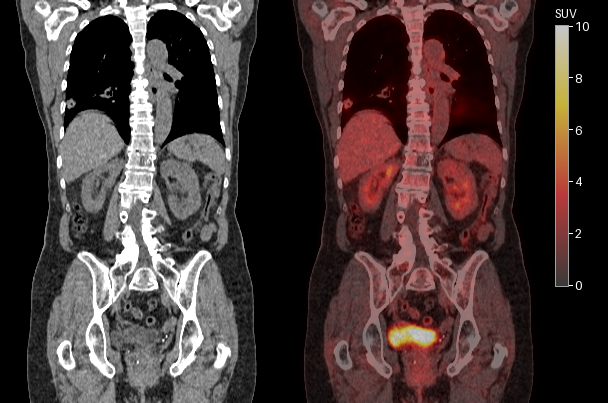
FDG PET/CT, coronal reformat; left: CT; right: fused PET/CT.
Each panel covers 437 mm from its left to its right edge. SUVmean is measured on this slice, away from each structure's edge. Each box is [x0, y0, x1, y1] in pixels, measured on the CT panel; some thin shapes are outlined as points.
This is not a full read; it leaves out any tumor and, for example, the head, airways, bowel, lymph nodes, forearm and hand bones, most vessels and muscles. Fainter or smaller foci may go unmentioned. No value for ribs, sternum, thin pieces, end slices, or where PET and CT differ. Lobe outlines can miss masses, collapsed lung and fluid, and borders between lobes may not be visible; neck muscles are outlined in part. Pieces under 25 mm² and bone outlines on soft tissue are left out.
The plane lies in the back part of the trunk.
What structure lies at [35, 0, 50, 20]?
Right humerus, SUVmean about 0.6.
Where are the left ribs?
At [148, 4, 175, 10] and [185, 13, 194, 20] and [200, 28, 206, 35] and [207, 41, 213, 50] and [211, 54, 215, 65] and [216, 75, 218, 85] and [217, 96, 221, 108] and [220, 122, 224, 132] and [226, 148, 229, 158] and [224, 178, 227, 186].
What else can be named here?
Aorta: [155, 88, 171, 141] and [147, 39, 166, 70]; SUVmean about 1.9, below the liver
Left clavicle: [186, 0, 199, 6]
Right clavicle: [68, 0, 89, 8]; SUVmean about 1.1
Right gluteus medius: [57, 259, 89, 336]; SUVmean about 0.7
Spleen: [167, 133, 224, 175]; SUVmean about 1.9, below the liver
Left upper lobe: [147, 9, 217, 110]; SUVmean about 0.6, well below the liver
Pulmonary artery: [164, 64, 180, 78]
Right psoas: [104, 187, 117, 239]; SUVmean about 0.9
Left gluteus minimus: [200, 317, 210, 331]
Left gluteus maximus: [214, 384, 223, 400] and [228, 309, 234, 333]; SUVmean about 0.7
Left femur: [214, 343, 229, 368]; SUVmean about 0.5
Right upper lobe: [67, 15, 131, 89]; SUVmean about 0.5, well below the liver
Right scapula: [45, 4, 77, 40]; SUVmean about 1.2
Left humerus: [222, 0, 240, 20]; SUVmean about 0.5
Right lower lobe: [64, 66, 132, 141]; SUVmean about 0.9, well below the liver
Right kidney: [81, 157, 122, 211]; SUVmean about 2.8, similar to the liver
Left lower lobe: [164, 82, 223, 143]; SUVmean about 0.8, well below the liver
Right ribs: [101, 6, 118, 14] and [80, 21, 88, 27] and [70, 34, 75, 40] and [66, 45, 70, 55] and [64, 62, 67, 70] and [62, 81, 66, 91] and [60, 101, 64, 113] and [60, 127, 63, 138] and [57, 156, 60, 166] and [60, 178, 64, 186] and [66, 204, 69, 209]
Left scapula: [197, 2, 230, 31]; SUVmean about 1.2
Left ilium, acetabulum and ischium: [169, 249, 210, 376]; SUVmean about 1.1
Right gluteus maximus: [49, 298, 60, 331] and [60, 382, 72, 402]; SUVmean about 0.8
Sacrum: [109, 257, 135, 301] and [152, 257, 179, 299] and [129, 268, 157, 290]; SUVmean about 1.4
Right femur: [57, 339, 74, 370]; SUVmean about 0.4
Liver: [61, 112, 123, 181]; SUVmean about 2.5
Vertebrae (parts of 18 levels): [114, 0, 125, 3] and [120, 4, 146, 20] and [128, 21, 145, 33] and [132, 32, 145, 44] and [134, 45, 144, 57] and [136, 58, 143, 70] and [137, 71, 142, 74] and [132, 77, 146, 81] and [134, 82, 146, 95] and [133, 96, 150, 106] and [132, 109, 151, 119] and [131, 122, 152, 134] and [128, 137, 154, 151] and [126, 152, 155, 170] and [120, 171, 151, 188] and [118, 189, 149, 207] and [142, 208, 155, 222] and [120, 212, 126, 222] and [142, 221, 163, 245] and [115, 225, 135, 245] and [148, 238, 169, 254] and [120, 242, 137, 260]; SUVmean about 1.9
Left psoas: [155, 186, 166, 220]
Urinary bladder: [118, 326, 157, 344]; peak over SUV 10, where the scale ends
Left kidney: [160, 157, 201, 218]; SUVmean about 2.7, similar to the liver
Right ilium, acetabulum and ischium: [77, 251, 114, 378]; SUVmean about 1.0
Left gluteus medius: [198, 261, 229, 340]; SUVmean about 0.8
On PET there is increased uptake at [177, 186, 179, 188], [177, 201, 182, 209] and [186, 182, 189, 186], in or next to the left kidney (highest among them: peak SUV 4.8 in this picture). On PET there is increased uptake at [109, 167, 115, 177], in or next to the right kidney (peak SUV 5.4 in this picture).